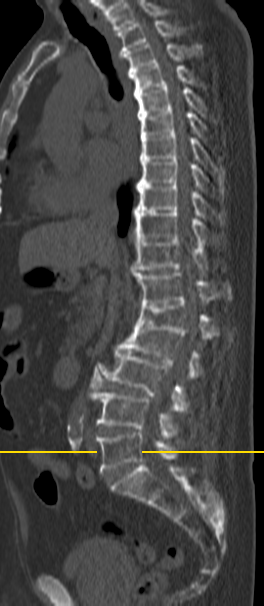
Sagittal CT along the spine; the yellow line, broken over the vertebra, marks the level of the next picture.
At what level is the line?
The line crosses the L5 vertebral body.
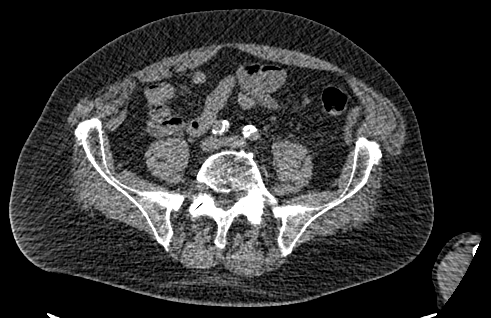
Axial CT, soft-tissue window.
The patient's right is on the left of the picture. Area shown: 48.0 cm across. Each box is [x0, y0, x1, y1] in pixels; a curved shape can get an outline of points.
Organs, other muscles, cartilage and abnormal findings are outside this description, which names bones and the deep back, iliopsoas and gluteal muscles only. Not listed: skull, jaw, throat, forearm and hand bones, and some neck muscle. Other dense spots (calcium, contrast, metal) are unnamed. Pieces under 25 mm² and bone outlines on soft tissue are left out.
Structures:
L5 vertebra: [193, 152, 275, 246]
Left ilium: outline 361,135 375,141 381,153 378,163 370,170 366,185 340,205 314,218 289,254 282,255 278,238 285,209 323,206 338,198 350,182 356,141
Right ilium: outline 93,117 100,120 103,155 111,174 139,192 160,192 168,203 172,230 168,249 156,240 141,210 96,171 79,143 76,127
Sacrum: [161, 192, 183, 209] and [273, 207, 284, 217]
Left deep back muscles: [229, 227, 276, 275]
Right deep back muscles: [175, 217, 214, 266]
Left gluteus medius: outline 374,171 379,176 379,193 368,220 333,235 301,241 310,225 353,199 366,186
Right gluteus medius: outline 75,153 85,159 104,184 125,197 142,214 148,227 146,230 137,229 77,200 70,170 70,159
Left psoas: [272, 142, 309, 190]
Left iliacus: outline 349,150 353,151 353,161 350,178 342,192 319,203 298,203 297,197 301,194 334,184
Right psoas: [149, 137, 188, 178]
Right iliacus: [118, 171, 151, 187]